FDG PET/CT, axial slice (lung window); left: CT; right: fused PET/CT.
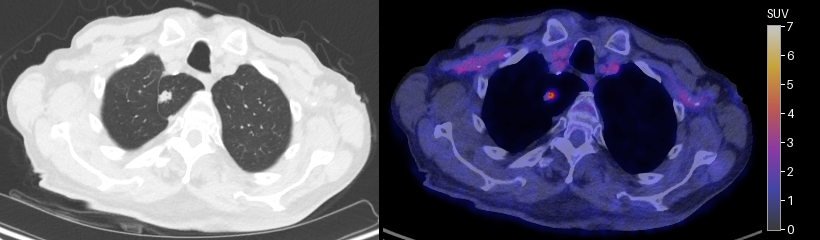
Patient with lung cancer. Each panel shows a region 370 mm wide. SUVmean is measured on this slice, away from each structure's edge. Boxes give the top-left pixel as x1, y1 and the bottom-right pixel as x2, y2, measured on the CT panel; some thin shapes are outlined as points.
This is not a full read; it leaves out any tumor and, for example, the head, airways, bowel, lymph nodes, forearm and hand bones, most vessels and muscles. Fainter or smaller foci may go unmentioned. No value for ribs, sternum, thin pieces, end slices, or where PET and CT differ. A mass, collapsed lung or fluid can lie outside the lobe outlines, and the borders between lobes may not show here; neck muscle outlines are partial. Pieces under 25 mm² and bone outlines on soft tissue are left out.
Chest.
Upper lobe of the left lung x1=210 y1=64 x2=292 y2=172: mean SUV 0.4. The upper lobe of the right lung is at x1=101 y1=53 x2=203 y2=151, mean SUV 0.3. Left lobe of the thyroid at x1=205 y1=36 x2=222 y2=56. Left paraspinal muscles, x1=193 y1=156 x2=219 y2=184, mean SUV 1.0. Right paraspinal muscles, x1=155 y1=154 x2=184 y2=182, mean SUV 0.9. Left clavicle x1=222 y1=30 x2=247 y2=54: mean SUV 1.3. Right clavicle x1=159 y1=19 x2=184 y2=45: mean SUV 1.2. Left scapula, outline 316,150 329,151 332,157 327,163 314,166 300,183 281,197 281,209 275,209 263,200 235,196 239,190 250,196 269,195 294,184 304,175, mean SUV 1.1. Right scapula, outline 63,122 69,125 69,139 75,153 91,167 113,179 138,176 141,181 113,183 101,189 100,178 74,157 68,141 61,136 52,136 52,128, mean SUV 0.9. Vertebrae (parts of three levels) x1=184 y1=93 x2=215 y2=122 and outline 186,121 206,125 208,138 216,150 199,155 191,164 188,180 183,181 186,161 181,152 168,143 180,136 and x1=157 y1=158 x2=165 y2=165: mean SUV 1.5. Right ribs: x1=117 y1=50 x2=142 y2=68 and x1=95 y1=79 x2=103 y2=98 and x1=91 y1=116 x2=102 y2=132 and x1=168 y1=118 x2=181 y2=132 and x1=103 y1=147 x2=124 y2=159 and x1=131 y1=147 x2=161 y2=166. The left ribs are at x1=253 y1=62 x2=277 y2=82 and x1=290 y1=102 x2=300 y2=121 and x1=212 y1=125 x2=221 y2=144 and x1=284 y1=146 x2=297 y2=158 and x1=254 y1=173 x2=277 y2=183.